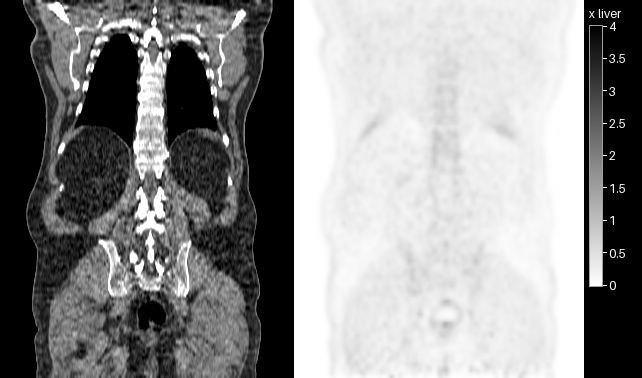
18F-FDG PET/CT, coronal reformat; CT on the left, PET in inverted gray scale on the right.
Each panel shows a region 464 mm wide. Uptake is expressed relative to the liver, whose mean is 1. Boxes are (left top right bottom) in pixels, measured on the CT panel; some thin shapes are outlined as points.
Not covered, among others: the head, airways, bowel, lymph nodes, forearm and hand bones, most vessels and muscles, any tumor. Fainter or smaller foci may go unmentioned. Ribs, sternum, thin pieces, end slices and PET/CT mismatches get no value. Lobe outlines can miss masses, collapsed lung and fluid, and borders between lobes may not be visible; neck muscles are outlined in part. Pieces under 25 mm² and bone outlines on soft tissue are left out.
The plane lies in the back part of the trunk.
[{"structure": "left lower lobe", "location": "(167 44 216 143)", "uptake": "mean uptake 0.3 times the liver's"}, {"structure": "right lower lobe", "location": "(77 37 137 143)", "uptake": "mean uptake 0.3 times the liver's"}, {"structure": "right upper lobe", "location": "(104 34 120 49)"}, {"structure": "spleen", "location": "(204 131 211 136)"}, {"structure": "left deep back muscles", "location": "(158 209 189 249) and (157 6 175 33)", "uptake": "mean uptake 0.3 times the liver's"}, {"structure": "right deep back muscles", "location": "(115 219 142 255) and (130 3 151 30) and (137 250 141 252)", "uptake": "mean uptake 0.3 times the liver's"}, {"structure": "left gluteus maximus", "location": "(177 272 245 377)", "uptake": "mean uptake 0.3 times the liver's"}, {"structure": "right gluteus maximus", "location": "(53 291 101 336) and (78 337 104 377) and (116 362 122 371)", "uptake": "mean uptake 0.3 times the liver's"}, {"structure": "left gluteus medius", "location": "(189 247 210 283)", "uptake": "mean uptake 0.3 times the liver's"}, {"structure": "right gluteus medius", "location": "(71 247 108 296)", "uptake": "mean uptake 0.3 times the liver's"}, {"structure": "right psoas", "location": "(127 169 134 199)"}, {"structure": "left ilium", "location": "(173 241 190 296)", "uptake": "mean uptake 0.6 times the liver's"}, {"structure": "right ilium", "location": "(98 241 123 296)", "uptake": "mean uptake 0.6 times the liver's"}, {"structure": "sacrum", "location": "(122 262 178 296)", "uptake": "mean uptake 0.5 times the liver's"}, {"structure": "left scapula", "location": "outline 198,28 201,34 225,34 225,36 222,37 221,44 221,52 224,56 224,61 222,62 220,69 221,83 219,83 218,77 218,69 221,65 219,37 201,36 201,34 198,33 and (231 9 244 30)"}, {"structure": "right scapula", "location": "outline 100,19 102,22 101,27 97,27 96,30 81,30 78,34 80,49 79,52 74,53 71,59 71,74 78,84 77,90 75,90 70,77 70,56 72,50 76,50 78,46 75,28 82,28 83,25 93,28 94,25 99,24 and (51 3 69 24)", "uptake": "mean uptake 0.3 times the liver's"}, {"structure": "vertebrae (parts of 16 levels)", "location": "(153 6 155 11) and (152 19 155 27) and (134 22 140 27) and (144 28 161 36) and (140 37 149 46) and (156 37 168 46) and (143 53 151 68) and (155 53 162 68) and (142 69 162 80) and (140 81 162 96) and (138 97 162 111) and (137 112 162 127) and (134 128 164 146) and (134 147 165 165) and (137 166 149 177) and (152 166 162 177) and (136 187 146 215) and (155 187 165 211) and (135 203 142 218) and (157 203 164 218) and (139 212 161 233) and (162 225 165 230) and (146 231 154 246) and (148 247 154 261) and (133 253 136 258)", "uptake": "mean uptake 0.6 times the liver's"}, {"structure": "right ribs", "location": "(103 19 132 30) and (130 34 137 40) and (95 37 106 43) and (138 47 143 55) and (91 50 99 58) and (86 62 92 74) and (83 81 87 90) and (76 103 81 115) and (59 144 63 152) and (60 184 62 190)"}, {"structure": "left ribs", "location": "(171 34 199 43) and (163 50 170 58) and (198 53 208 61) and (163 66 165 71) and (207 69 213 80) and (211 87 216 96) and (214 106 218 118) and (223 134 227 146) and (228 178 231 183)"}]